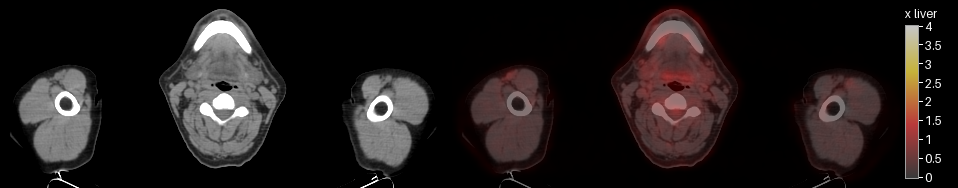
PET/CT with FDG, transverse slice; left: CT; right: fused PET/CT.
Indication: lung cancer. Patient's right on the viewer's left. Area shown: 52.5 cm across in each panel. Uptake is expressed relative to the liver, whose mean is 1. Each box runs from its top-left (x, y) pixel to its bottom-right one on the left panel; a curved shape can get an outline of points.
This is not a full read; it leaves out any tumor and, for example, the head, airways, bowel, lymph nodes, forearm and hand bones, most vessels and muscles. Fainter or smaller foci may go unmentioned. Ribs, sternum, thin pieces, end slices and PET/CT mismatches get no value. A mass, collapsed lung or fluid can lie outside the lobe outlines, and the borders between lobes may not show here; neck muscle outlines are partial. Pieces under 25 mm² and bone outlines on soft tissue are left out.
Level of the middle cervical spine.
Left humerus, (367, 96) to (392, 121), about 0.2 x liver. Right humerus, (55, 92) to (79, 116), about 0.1 x liver. Cervical vertebrae (parts of two levels): (214, 94) to (232, 108) and (200, 103) to (227, 123) and (232, 107) to (246, 117) and (205, 112) to (213, 118).